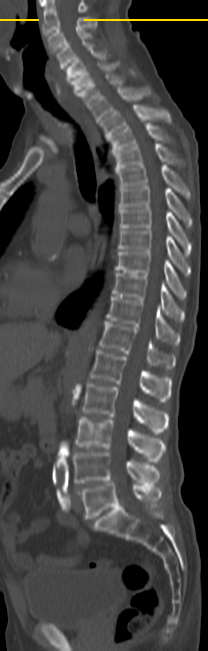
Sagittal CT along the spine; the yellow line, broken over the vertebra, marks the level of the next picture.
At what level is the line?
The line crosses the C2 vertebral body.
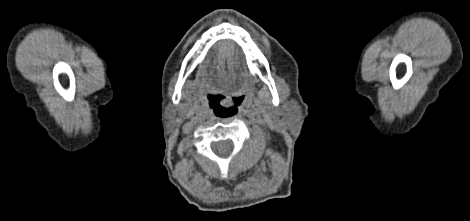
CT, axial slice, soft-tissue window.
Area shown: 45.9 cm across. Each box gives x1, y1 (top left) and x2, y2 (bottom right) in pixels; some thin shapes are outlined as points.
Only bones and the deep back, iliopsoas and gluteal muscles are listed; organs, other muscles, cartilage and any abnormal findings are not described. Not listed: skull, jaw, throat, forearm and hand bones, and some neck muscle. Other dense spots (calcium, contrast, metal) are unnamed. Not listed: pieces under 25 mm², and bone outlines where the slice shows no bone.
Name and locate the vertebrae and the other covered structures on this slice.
[{"structure": "C2 vertebra", "location": "x1=194 y1=122 x2=247 y2=176"}, {"structure": "left humerus", "location": "x1=390 y1=53 x2=411 y2=89"}, {"structure": "right humerus", "location": "x1=53 y1=61 x2=74 y2=101"}]